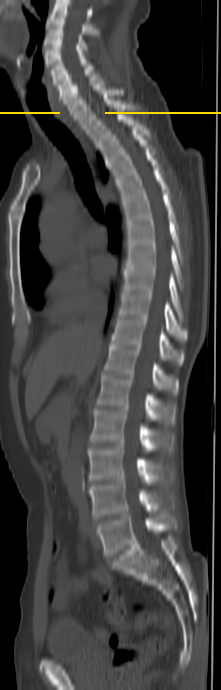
Sagittal CT along the spine; the yellow line, broken over the vertebra, marks the level of the next picture.
The line crosses the T1 vertebral body.
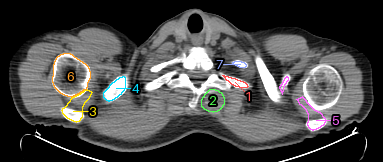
Transverse CT slice, soft-tissue window.
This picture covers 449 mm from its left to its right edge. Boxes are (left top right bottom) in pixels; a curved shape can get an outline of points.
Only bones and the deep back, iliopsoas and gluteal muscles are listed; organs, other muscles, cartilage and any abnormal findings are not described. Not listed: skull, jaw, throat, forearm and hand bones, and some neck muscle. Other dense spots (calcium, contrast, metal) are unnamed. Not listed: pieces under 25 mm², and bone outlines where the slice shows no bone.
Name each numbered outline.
1: left 2nd rib
2: left deep back muscles
3: right scapula
4: right clavicle
5: left scapula
6: right humerus
7: left 1st rib
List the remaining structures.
Part of C7: (192 48 202 51)
T1 vertebra: (183 52 212 69) and (190 84 204 96) and (189 100 196 107)
Part of T2: (203 75 229 89) and (168 74 190 88)
Right 1st rib: (151 57 182 71)
Right 2nd rib: (147 72 175 88)
Left clavicle: outline 259,61 278,87 284,98 282,102 276,102 271,98 259,70
Left humerus: (303 65 341 109)
Right deep back muscles: (167 87 189 110)